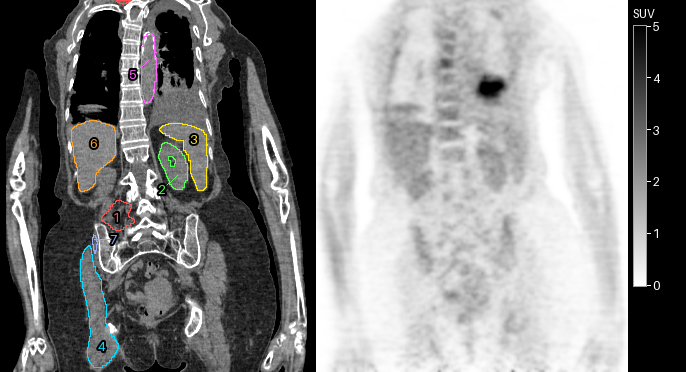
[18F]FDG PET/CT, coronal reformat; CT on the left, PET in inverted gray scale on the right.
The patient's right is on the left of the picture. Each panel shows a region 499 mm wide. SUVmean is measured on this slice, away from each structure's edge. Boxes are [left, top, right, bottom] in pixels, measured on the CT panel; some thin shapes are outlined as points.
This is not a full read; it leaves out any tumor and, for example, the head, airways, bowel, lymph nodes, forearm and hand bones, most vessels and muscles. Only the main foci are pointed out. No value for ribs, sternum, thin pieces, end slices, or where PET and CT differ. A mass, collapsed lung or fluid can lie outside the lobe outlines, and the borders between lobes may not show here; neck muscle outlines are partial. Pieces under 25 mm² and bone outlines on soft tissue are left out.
The plane lies in the back part of the trunk.
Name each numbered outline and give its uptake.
1: right paraspinal muscles, mean SUV 0.8
2: left kidney, mean SUV 1.9, similar to the liver
3: spleen, mean SUV 1.6, below the liver
4: right gluteus maximus, mean SUV 0.7
5: aorta, mean SUV 1.6, below the liver
6: liver, mean SUV 1.9
7: right gluteus medius
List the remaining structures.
Right kidney: [96, 166, 115, 193]; mean SUV 2.0, similar to the liver
Lower lobe of the left lung: [155, 15, 191, 74] and [159, 34, 165, 45]; mean SUV 0.8, below the liver
Lower lobe of the right lung: [71, 20, 120, 122]; mean SUV 0.7, well below the liver
Upper lobe of the left lung: [159, 11, 176, 17]
Upper lobe of the right lung: [88, 9, 117, 28] and [85, 40, 89, 48]
Left paraspinal muscles: [157, 198, 176, 208]
Left gluteus maximus: [194, 241, 228, 367]; mean SUV 0.7
Left gluteus medius: [197, 222, 210, 253]; mean SUV 0.8
Left psoas muscle: [152, 153, 154, 161]
Left iliac bone: [179, 213, 199, 267]; mean SUV 1.6
Left ischium: [185, 299, 201, 335]; mean SUV 1.5
Right iliac bone: [94, 223, 117, 273]; mean SUV 1.7
Right ischium: [108, 323, 116, 332]
Sacrum: outline 153,230 163,236 167,231 171,232 171,236 177,239 180,244 178,262 164,253 152,251 139,253 127,260 119,269 115,253 120,241 126,241 134,250 141,241 149,241 150,243 154,241 159,251 163,252 165,250 165,239 155,236 152,233 and [131, 232, 142, 240]; mean SUV 1.1
Left humerus: [262, 125, 287, 190]; mean SUV 0.5
Right humerus: [10, 151, 24, 191]; mean SUV 0.5
Left scapula: outline 183,0 209,0 209,2 201,7 206,21 206,35 210,38 209,44 205,45 203,42 205,22 199,7 190,0
Right scapula: [72, 1, 89, 34] and [68, 38, 75, 51]
Vertebrae (parts of 13 levels): [124, 0, 152, 8] and [124, 6, 142, 27] and [122, 26, 140, 41] and [121, 42, 139, 55] and [121, 57, 139, 69] and [120, 72, 139, 86] and [120, 88, 142, 102] and [119, 104, 144, 122] and [120, 123, 147, 143] and [122, 145, 148, 161] and [145, 169, 157, 195] and outline 129,171 137,185 138,193 133,199 131,197 130,184 118,182 125,177 and [154, 187, 159, 197] and [126, 191, 129, 200] and [136, 199, 154, 213] and outline 143,217 155,224 159,224 160,227 148,225 144,228 138,227 133,229 131,232 129,231 129,229 134,228 136,224 139,224 and [162, 224, 164, 227]; mean SUV 2.1
Right ribs: [89, 4, 121, 15] and [77, 29, 83, 40] and [73, 54, 76, 66] and [69, 78, 73, 90] and [65, 108, 68, 118] and [68, 141, 70, 152]
Left ribs: [177, 0, 189, 8] and [143, 6, 148, 17] and [193, 25, 198, 36] and [196, 46, 199, 58] and [196, 68, 199, 79] and [199, 89, 204, 105] and [205, 118, 210, 133] and [209, 147, 211, 157]
There is a focus of increased uptake in the chest, left of the midline (peak above the display maximum of SUV 5), at [161, 74, 190, 90]. There is a focus of increased uptake in the chest, left of the midline (peak above the display maximum of SUV 5), at [159, 91, 174, 100].